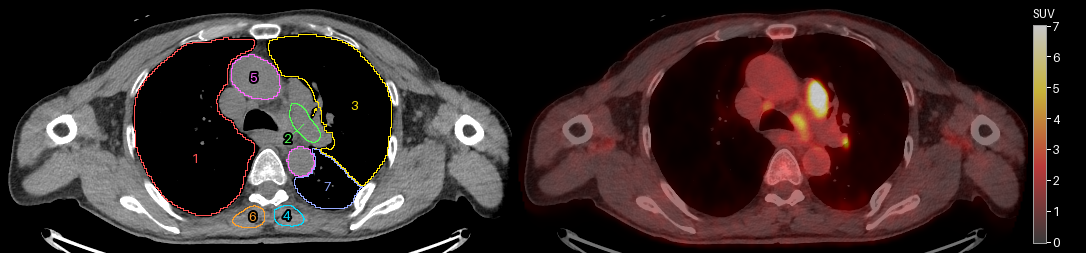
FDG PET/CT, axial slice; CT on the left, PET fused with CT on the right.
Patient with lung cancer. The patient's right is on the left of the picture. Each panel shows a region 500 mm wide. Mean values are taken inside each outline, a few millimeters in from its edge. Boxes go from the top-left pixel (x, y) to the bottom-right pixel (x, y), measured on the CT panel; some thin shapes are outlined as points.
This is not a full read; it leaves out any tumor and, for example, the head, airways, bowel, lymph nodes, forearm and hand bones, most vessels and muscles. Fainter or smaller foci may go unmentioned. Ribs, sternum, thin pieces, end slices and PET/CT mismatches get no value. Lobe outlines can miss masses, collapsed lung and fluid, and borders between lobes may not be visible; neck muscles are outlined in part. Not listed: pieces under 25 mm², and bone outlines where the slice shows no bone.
Chest.
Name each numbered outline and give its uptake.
1: right upper lobe, SUVmean 0.3
2: pulmonary artery, SUVmean 1.8
3: left upper lobe, SUVmean 0.5
4: left deep back muscles, SUVmean 0.9
5: aorta, SUVmean 1.9
6: right deep back muscles, SUVmean 1.0
7: left lower lobe, SUVmean 0.9
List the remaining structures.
Right lower lobe: (246, 145) to (257, 175)
Left humerus: (455, 114) to (483, 144); SUVmean 0.4
Right humerus: (47, 114) to (76, 143); SUVmean 0.5
Left scapula: outline (396, 195) (402, 197) (400, 205) (383, 213) (376, 213) (356, 228) (351, 228) (352, 224) (365, 217) (377, 205); SUVmean 1.1
Right scapula: outline (124, 196) (134, 198) (155, 220) (163, 225) (173, 226) (178, 231) (168, 230) (145, 213) (125, 207) (121, 202)
Sternum: (250, 24) to (279, 38)
Vertebra: (250, 149) to (284, 184) and (249, 192) to (287, 204); SUVmean 1.9
Right ribs: (180, 33) to (199, 45) and (131, 73) to (146, 96) and (128, 127) to (134, 156) and (146, 184) to (182, 219)
Left ribs: (331, 32) to (359, 49) and (387, 82) to (397, 106) and (388, 138) to (395, 165) and (349, 184) to (372, 216)
There is a focus of increased uptake in the chest, left of the midline, next to the left upper lobe and the pulmonary artery (peak above SUV 7, the top of the scale), at (291, 80) to (312, 116). Focal uptake in the left lung field, in or next to the left upper lobe, at (326, 137) to (332, 147): peak SUV 5.4 in this picture. A focus of increased uptake lies in the chest, near the midline, next to the pulmonary artery, at (276, 113) to (289, 137); peak SUV 5.0 in this picture.